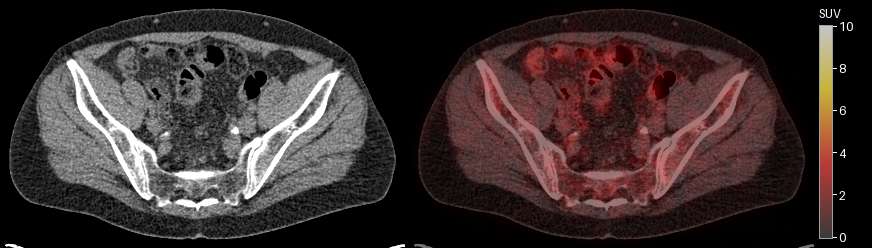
18F-FDG PET/CT, axial view; left: CT; right: fused PET/CT.
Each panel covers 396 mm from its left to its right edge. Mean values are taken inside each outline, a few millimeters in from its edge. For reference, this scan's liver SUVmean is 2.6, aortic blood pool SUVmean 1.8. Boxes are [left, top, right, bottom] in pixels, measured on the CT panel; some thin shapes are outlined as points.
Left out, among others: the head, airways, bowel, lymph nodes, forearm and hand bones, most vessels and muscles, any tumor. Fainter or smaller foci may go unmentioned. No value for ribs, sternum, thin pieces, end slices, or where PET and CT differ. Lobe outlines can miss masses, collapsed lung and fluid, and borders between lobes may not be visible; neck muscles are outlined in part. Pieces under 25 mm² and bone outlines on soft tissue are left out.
The slice passes through the pelvis.
Left iliac artery at [247, 103, 255, 111]. The right iliac artery is at [146, 100, 154, 114]. The left iliac vein is at [238, 114, 255, 133], SUVmean 1.5, below the liver. Right iliac vein at [147, 117, 162, 133]. Left deep back muscles at [207, 206, 225, 213]. The right deep back muscles are at [163, 203, 191, 216]. Left gluteus maximus outline 337,157 349,160 348,170 339,178 287,194 260,210 250,210 250,205 258,197 281,180: SUVmean 0.8. The right gluteus maximus is at outline 50,152 78,158 119,185 132,189 142,199 143,208 132,207 91,185 64,178 49,164 47,157, SUVmean 0.8. Left gluteus medius, outline 352,94 356,94 363,105 359,141 316,161 280,171 281,165 301,146 331,128 343,116, SUVmean 1.0. Right gluteus medius outline 46,82 54,83 55,101 66,119 114,158 118,165 115,170 101,167 82,154 53,148 44,141 39,125 39,91: SUVmean 1.0. Left gluteus minimus outline 341,80 348,82 352,91 339,114 322,133 293,145 293,140 316,123 329,107 333,86: SUVmean 1.0. The right gluteus minimus is at outline 61,71 68,72 75,105 102,132 106,145 99,144 79,127 59,104 56,78, SUVmean 1.1. The left iliopsoas is at [256, 63, 328, 125], SUVmean 1.0. Right iliopsoas [83, 63, 145, 127]: SUVmean 1.1. Left ilium outline 335,71 339,74 319,119 292,138 262,185 246,198 250,162 260,145 258,140 296,111 321,78: SUVmean 1.7. Right ilium, outline 69,60 74,60 82,69 98,101 134,135 135,151 145,175 143,196 130,182 109,138 78,107 75,80 67,65, SUVmean 1.5. Sacrum, [136, 140, 259, 210], SUVmean 1.6.